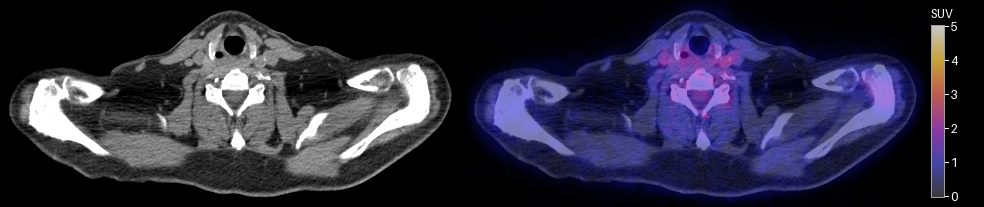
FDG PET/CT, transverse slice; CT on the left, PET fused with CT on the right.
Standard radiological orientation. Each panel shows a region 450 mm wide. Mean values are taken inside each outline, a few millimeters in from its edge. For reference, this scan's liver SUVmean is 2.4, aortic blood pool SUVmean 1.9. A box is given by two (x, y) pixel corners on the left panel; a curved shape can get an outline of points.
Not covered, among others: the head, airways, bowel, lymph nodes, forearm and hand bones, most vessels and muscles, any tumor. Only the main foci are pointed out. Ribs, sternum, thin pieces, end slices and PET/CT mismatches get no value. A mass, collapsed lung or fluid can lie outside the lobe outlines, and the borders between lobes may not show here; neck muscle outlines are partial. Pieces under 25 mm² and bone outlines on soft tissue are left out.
Middle of the neck.
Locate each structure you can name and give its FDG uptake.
The left deep back muscles (part) are at (244, 108)-(271, 143), SUVmean about 0.9. Right deep back muscles (part) (195, 108)-(225, 141): SUVmean about 1.0. The left clavicle is at (349, 69)-(394, 91), SUVmean about 0.8. The right clavicle is at (62, 79)-(101, 101), SUVmean about 0.7. The left scapula is at outline (411, 66) (417, 66) (426, 80) (429, 94) (426, 114) (418, 121) (383, 132) (358, 154) (342, 157) (404, 105) (404, 89) (397, 74) and (298, 116)-(321, 141), SUVmean about 1.1. The right scapula is at outline (43, 80) (52, 80) (62, 88) (61, 111) (104, 153) (76, 140) (49, 134) (31, 123) (31, 103), SUVmean about 0.9. The cervical vertebrae (parts of three levels) are at (224, 70)-(248, 84) and (256, 73)-(269, 78) and (223, 82)-(237, 89) and outline (207, 84) (211, 84) (220, 90) (220, 94) (232, 114) (222, 104) (215, 103) (207, 98) and outline (258, 84) (263, 85) (263, 100) (247, 104) (240, 114) (236, 114) (249, 95) (250, 90) and (232, 133)-(243, 149), SUVmean about 1.5.